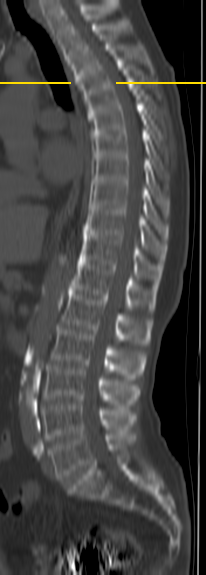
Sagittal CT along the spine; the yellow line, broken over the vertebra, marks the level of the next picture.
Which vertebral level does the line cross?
Level: T4.
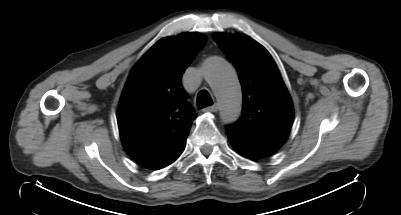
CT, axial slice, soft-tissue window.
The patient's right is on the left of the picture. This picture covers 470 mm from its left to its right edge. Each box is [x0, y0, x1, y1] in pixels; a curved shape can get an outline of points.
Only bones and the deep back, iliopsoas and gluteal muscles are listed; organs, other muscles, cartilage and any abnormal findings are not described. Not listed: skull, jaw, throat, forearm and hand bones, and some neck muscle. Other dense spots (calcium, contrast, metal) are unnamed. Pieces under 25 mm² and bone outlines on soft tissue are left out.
[{"structure": "T4", "location": "[191, 115, 222, 145] and [202, 161, 214, 183]"}, {"structure": "part of T5", "location": "[179, 146, 235, 172]"}, {"structure": "left rib 2", "location": "outline 254,33 277,55 287,77 289,88 274,58 253,37"}, {"structure": "left rib 3", "location": "[291, 118, 298, 138]"}, {"structure": "left rib 4", "location": "[270, 153, 283, 164]"}, {"structure": "left rib 5", "location": "outline 222,142 243,160 254,163 256,168 246,168 240,163 236,163 222,148"}, {"structure": "right rib 2", "location": "[141, 42, 154, 53]"}, {"structure": "right rib 3", "location": "[112, 113, 118, 139]"}, {"structure": "right rib 4", "location": "[124, 158, 136, 172]"}, {"structure": "right rib 5", "location": "[148, 164, 172, 180] and [182, 140, 191, 155]"}, {"structure": "sternum", "location": "[190, 14, 221, 31]"}, {"structure": "left humerus", "location": "[344, 68, 368, 96]"}, {"structure": "right humerus", "location": "[41, 90, 64, 114]"}, {"structure": "left scapula", "location": "outline 333,115 336,115 336,124 322,134 316,149 302,162 269,183 268,180 284,167 302,159 314,148 323,120 330,119"}, {"structure": "right scapula", "location": "outline 93,142 97,147 99,157 105,165 126,183 135,187 145,187 147,190 143,191 122,183 96,158 91,157 86,150 86,146"}, {"structure": "left paraspinal muscles", "location": "[213, 166, 235, 181]"}, {"structure": "right paraspinal muscles", "location": "[177, 167, 203, 184]"}]